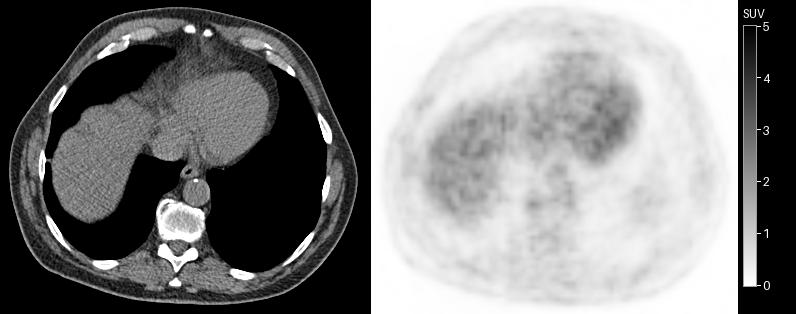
18F-FDG PET/CT, axial slice; CT on the left, PET in inverted gray scale on the right.
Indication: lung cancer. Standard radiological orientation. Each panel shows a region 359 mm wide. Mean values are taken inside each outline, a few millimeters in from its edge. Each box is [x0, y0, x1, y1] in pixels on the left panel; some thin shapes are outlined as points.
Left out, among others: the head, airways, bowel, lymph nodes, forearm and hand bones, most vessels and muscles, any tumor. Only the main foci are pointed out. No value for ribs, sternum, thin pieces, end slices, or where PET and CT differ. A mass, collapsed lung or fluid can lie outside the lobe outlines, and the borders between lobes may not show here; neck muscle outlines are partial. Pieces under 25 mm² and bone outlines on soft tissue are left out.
Lower chest and upper abdomen.
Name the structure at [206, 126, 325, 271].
Left lower lobe, SUVmean 0.4.
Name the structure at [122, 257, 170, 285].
Right deep back muscles, SUVmean 0.7.
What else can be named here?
Left deep back muscles: [182, 263, 233, 290]; SUVmean 0.7
Aorta: [183, 178, 210, 205]; SUVmean 1.3
Left upper lobe: [272, 66, 318, 133]; SUVmean 0.3
Right lower lobe: [45, 155, 182, 259] and outline 68,117 77,117 76,122 61,132 51,156 46,156 52,122 58,118; SUVmean 0.5
Right ventricle: [174, 71, 253, 128]; SUVmean 1.7
Right atrium: [159, 109, 190, 144]
Right middle lobe: [52, 45, 173, 121]; SUVmean 0.3
Inferior vena cava: [151, 134, 182, 161]; SUVmean 1.4
Liver: [52, 102, 151, 219]; SUVmean 1.9
Right ribs: [49, 86, 65, 111] and [40, 152, 45, 181] and [48, 217, 70, 250] and [94, 260, 117, 268]
Left ventricle: [214, 89, 264, 148]; SUVmean 2.5
Myocardium: outline 252,82 264,86 270,94 270,121 265,133 258,144 238,159 212,161 200,145 200,128 237,89; SUVmean 2.1
Left ribs: [319, 114, 330, 144] and [322, 178, 328, 201] and [282, 234, 311, 265] and [231, 269, 251, 278]
Vertebrae (parts of three levels): [159, 220, 199, 242] and [160, 245, 168, 250] and [159, 249, 196, 270] and [169, 279, 179, 285]